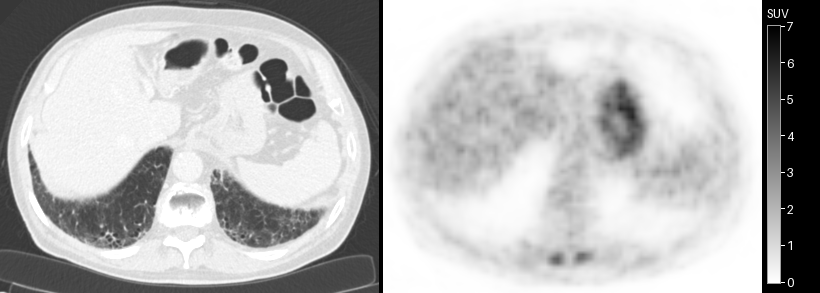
[18F]FDG PET/CT, transverse slice (lung window); CT on the left, PET in inverted gray scale on the right.
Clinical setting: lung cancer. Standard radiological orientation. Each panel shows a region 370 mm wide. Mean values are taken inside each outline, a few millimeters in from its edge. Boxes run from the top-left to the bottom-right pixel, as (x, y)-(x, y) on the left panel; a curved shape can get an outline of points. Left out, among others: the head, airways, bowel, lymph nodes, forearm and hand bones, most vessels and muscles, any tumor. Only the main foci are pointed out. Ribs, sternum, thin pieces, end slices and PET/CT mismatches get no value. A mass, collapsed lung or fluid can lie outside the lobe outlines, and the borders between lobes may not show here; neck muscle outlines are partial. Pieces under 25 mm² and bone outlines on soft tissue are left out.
Level of the lung bases and upper abdomen.
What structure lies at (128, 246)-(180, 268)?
Right deep back muscles, SUVmean 2.1.
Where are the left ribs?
At (329, 98)-(343, 112) and (347, 133)-(355, 159) and (325, 198)-(343, 228) and (247, 250)-(284, 259).
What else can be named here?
Inferior vena cava: (138, 127)-(166, 148); SUVmean 1.5, below the liver
Portal and splenic vein: (136, 72)-(154, 97)
Aorta: (172, 152)-(203, 180); SUVmean 1.6, below the liver
Spleen: (238, 121)-(340, 203); SUVmean 1.6, below the liver
Left deep back muscles: (192, 246)-(251, 271); SUVmean 1.7
Liver: (33, 30)-(180, 192) and (156, 75)-(175, 99) and (148, 67)-(154, 74); SUVmean 1.9
Stomach: (201, 70)-(266, 154) and (159, 35)-(212, 85); SUVmean 2.7; in or next to it: peak SUV 6.0 in this picture
Right lower lobe: (28, 146)-(172, 248); SUVmean 0.3, well below the liver
Right ribs: (21, 118)-(30, 146) and (30, 193)-(47, 225) and (104, 246)-(138, 257)
Vertebrae (parts of two levels): (175, 184)-(180, 188) and (161, 207)-(211, 226) and outline (167, 238) (172, 240) (175, 238) (184, 243) (192, 240) (203, 240) (201, 245) (195, 246) (187, 253) (187, 266) (185, 266) (184, 253) (178, 246) (164, 243)
Left lower lobe: (210, 169)-(326, 248); SUVmean 0.3, well below the liver